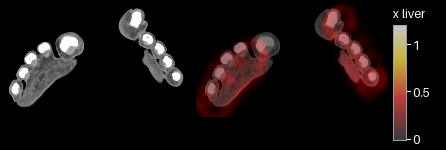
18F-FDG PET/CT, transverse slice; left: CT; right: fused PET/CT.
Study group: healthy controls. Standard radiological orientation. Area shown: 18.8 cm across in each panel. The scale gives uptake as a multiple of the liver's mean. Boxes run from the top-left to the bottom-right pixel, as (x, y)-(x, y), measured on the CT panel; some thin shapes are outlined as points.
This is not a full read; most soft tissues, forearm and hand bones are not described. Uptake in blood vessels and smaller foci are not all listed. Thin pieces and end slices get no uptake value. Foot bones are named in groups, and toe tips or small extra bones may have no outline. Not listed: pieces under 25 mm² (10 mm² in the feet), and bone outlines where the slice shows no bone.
Ankle or foot level.
Left toe bones at (130, 14)-(140, 26) and (143, 34)-(152, 42) and (155, 44)-(163, 53) and (164, 57)-(170, 66) and (173, 73)-(178, 78). Right toe bones: (61, 36)-(77, 51) and (39, 43)-(48, 53) and (26, 54)-(35, 64) and (20, 68)-(27, 77) and (13, 84)-(17, 93).